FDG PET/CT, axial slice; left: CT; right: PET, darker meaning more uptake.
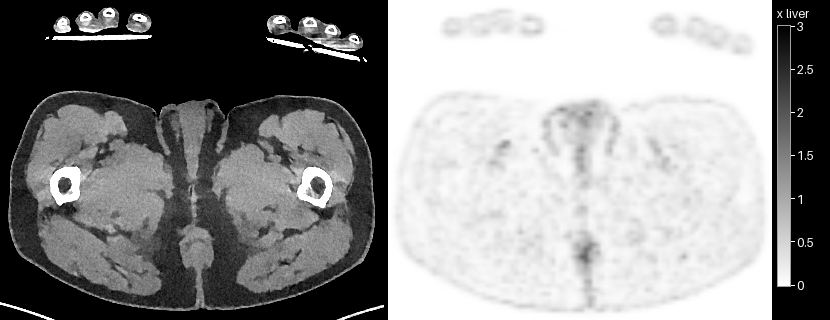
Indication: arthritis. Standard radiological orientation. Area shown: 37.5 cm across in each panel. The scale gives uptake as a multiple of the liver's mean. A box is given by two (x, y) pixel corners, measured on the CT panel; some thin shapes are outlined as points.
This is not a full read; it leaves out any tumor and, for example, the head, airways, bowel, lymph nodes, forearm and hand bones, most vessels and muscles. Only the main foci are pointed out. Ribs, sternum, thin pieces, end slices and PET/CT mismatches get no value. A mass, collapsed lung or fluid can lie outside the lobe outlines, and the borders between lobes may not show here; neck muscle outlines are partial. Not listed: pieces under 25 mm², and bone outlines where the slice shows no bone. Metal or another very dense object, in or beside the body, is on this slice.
Level of the upper thighs, below the pelvic bones.
The left gluteus maximus is at (241, 218)-(348, 290), mean uptake 0.2 times the liver's. Right gluteus maximus (41, 220)-(157, 291): mean uptake 0.2 times the liver's. Left femur, (298, 165)-(332, 206), mean uptake 0.2 times the liver's. Right femur (49, 165)-(80, 204): mean uptake 0.1 times the liver's.